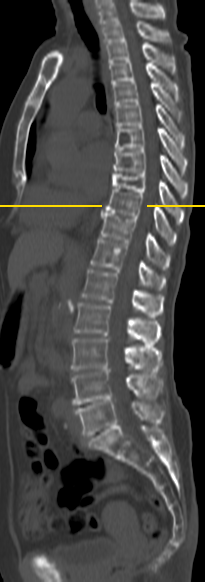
The yellow line on this side view shows where the following axial slice lies.
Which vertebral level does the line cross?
The line crosses the T10 vertebral body.
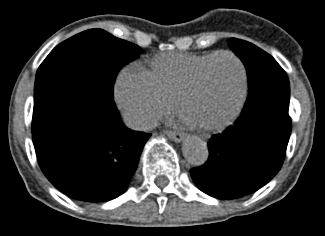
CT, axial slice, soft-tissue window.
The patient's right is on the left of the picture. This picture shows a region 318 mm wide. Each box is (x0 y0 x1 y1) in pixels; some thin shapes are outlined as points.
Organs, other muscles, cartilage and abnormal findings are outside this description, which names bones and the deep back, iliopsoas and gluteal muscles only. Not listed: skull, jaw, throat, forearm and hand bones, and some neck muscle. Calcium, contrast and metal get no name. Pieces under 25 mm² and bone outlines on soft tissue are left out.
Part of T9: (157 197 166 211). The T10 vertebra is at (134 140 189 202). Left 6th rib at (274 53 291 72). Left 7th rib at (289 98 299 120). Left 8th rib at (286 133 294 159). Left 9th rib: (244 181 274 205). Left 10th rib: outline 182,173 186,175 188,181 195,188 213,198 216,203 206,203 194,199 191,192 180,180. Right 6th rib: (32 41 54 68). Right 7th rib at (24 98 32 125). Right 8th rib at (26 138 36 166). Right 9th rib: (50 189 82 211). The right 10th rib is at (103 187 136 208). The left deep back muscles are at (166 198 214 219). Right deep back muscles: (120 198 157 217).